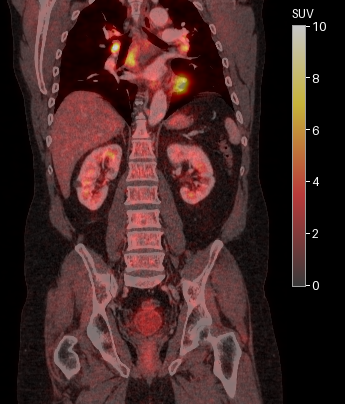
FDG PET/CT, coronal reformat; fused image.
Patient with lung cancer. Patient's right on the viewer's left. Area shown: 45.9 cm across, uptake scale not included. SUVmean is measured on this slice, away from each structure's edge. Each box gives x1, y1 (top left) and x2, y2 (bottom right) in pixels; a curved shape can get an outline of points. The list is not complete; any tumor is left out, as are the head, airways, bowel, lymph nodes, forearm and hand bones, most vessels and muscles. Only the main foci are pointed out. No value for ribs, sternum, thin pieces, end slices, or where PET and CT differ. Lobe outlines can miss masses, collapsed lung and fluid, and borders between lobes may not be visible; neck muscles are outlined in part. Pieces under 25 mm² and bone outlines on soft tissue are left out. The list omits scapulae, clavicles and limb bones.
The plane lies in the middle of the trunk.
Structures:
Right adrenal gland: x1=118 y1=129 x2=124 y2=139
Left kidney: x1=167 y1=144 x2=214 y2=204; SUVmean 2.8
Right kidney: x1=76 y1=144 x2=121 y2=209; SUVmean 3.0
Liver: x1=51 y1=91 x2=124 y2=197; SUVmean 2.0
Left lower lobe: outline 206,76 219,77 223,79 223,82 227,90 228,95 230,98 230,105 232,106 231,106 226,101 226,100 223,97 223,96 221,95 220,93 216,91 213,91 212,90 203,90 202,91 198,91 196,93 193,93 191,97 188,100 188,101 182,104 180,106 175,108 174,110 173,110 172,112 170,112 167,116 165,116 165,113 166,113 167,111 169,110 169,108 170,107 170,101 173,101 175,99 179,99 182,96 187,94 191,90 191,87 194,83 194,79 196,79 197,78 201,78 202,77 205,77; SUVmean 0.9
Right lower lobe: x1=55 y1=64 x2=135 y2=124 and x1=118 y1=71 x2=121 y2=74; SUVmean 0.8
Right middle lobe: x1=62 y1=59 x2=105 y2=68
Left upper lobe: x1=159 y1=0 x2=222 y2=78; SUVmean 0.9
Right upper lobe: x1=62 y1=0 x2=124 y2=61; SUVmean 0.8
Spleen: x1=224 y1=117 x2=239 y2=143; SUVmean 1.3
Stomach: x1=165 y1=113 x2=191 y2=128; SUVmean 2.6
Left atrium: x1=145 y1=64 x2=160 y2=78
Aorta: x1=148 y1=89 x2=166 y2=124 and x1=150 y1=8 x2=167 y2=26; SUVmean 1.8
Portal and splenic vein: x1=188 y1=129 x2=197 y2=135
Pulmonary artery: x1=162 y1=29 x2=177 y2=43; SUVmean 2.0
Right gluteus maximus: x1=48 y1=290 x2=53 y2=320
Left gluteus medius: x1=212 y1=249 x2=244 y2=325; SUVmean 1.0
Right gluteus medius: x1=52 y1=250 x2=87 y2=337; SUVmean 1.1
Left gluteus minimus: x1=205 y1=283 x2=221 y2=325; SUVmean 1.5
Right gluteus minimus: outline 89,298 91,305 89,306 87,323 82,331 76,333 82,316 85,315 88,310 87,301
Left psoas: x1=158 y1=172 x2=183 y2=252; SUVmean 0.9
Left iliopsoas: x1=183 y1=255 x2=205 y2=277; SUVmean 0.9
Right psoas: x1=107 y1=173 x2=124 y2=254; SUVmean 1.0
Right iliacus: x1=92 y1=251 x2=105 y2=269
Left hip bone: outline 214,240 219,240 222,244 204,283 204,306 211,322 199,332 197,345 182,356 173,374 170,374 168,363 170,360 175,360 179,357 184,321 186,320 187,303 183,294 183,281 190,281 202,271; SUVmean 1.2
Right hip bone: outline 78,243 81,243 91,255 95,269 100,273 108,273 110,299 103,307 103,312 110,326 116,355 128,368 126,377 121,375 118,370 104,359 88,335 87,326 92,315 92,283 82,258 74,249 74,246; SUVmean 1.1
Sacrum: x1=125 y1=274 x2=163 y2=287 and x1=111 y1=277 x2=117 y2=295; SUVmean 1.4
Vertebrae (parts of 10 levels): x1=130 y1=2 x2=139 y2=13 and x1=132 y1=15 x2=138 y2=20 and x1=135 y1=102 x2=141 y2=104 and x1=136 y1=113 x2=144 y2=117 and x1=132 y1=120 x2=148 y2=136 and x1=129 y1=140 x2=153 y2=158 and x1=126 y1=161 x2=157 y2=180 and x1=125 y1=186 x2=159 y2=204 and x1=126 y1=210 x2=160 y2=227 and x1=127 y1=231 x2=162 y2=249 and x1=125 y1=253 x2=163 y2=270; SUVmean 2.3
Right ribs: x1=89 y1=0 x2=93 y2=2 and x1=71 y1=10 x2=78 y2=18 and x1=62 y1=31 x2=67 y2=40 and x1=56 y1=49 x2=61 y2=57 and x1=53 y1=66 x2=58 y2=75 and x1=52 y1=83 x2=58 y2=92 and x1=48 y1=98 x2=54 y2=106 and x1=48 y1=113 x2=52 y2=124 and x1=46 y1=135 x2=50 y2=145 and x1=48 y1=165 x2=51 y2=173
Left ribs: x1=193 y1=2 x2=202 y2=9 and x1=209 y1=24 x2=215 y2=33 and x1=216 y1=41 x2=221 y2=50 and x1=222 y1=57 x2=227 y2=67 and x1=225 y1=76 x2=230 y2=84 and x1=231 y1=92 x2=237 y2=103 and x1=236 y1=111 x2=241 y2=122 and x1=242 y1=136 x2=246 y2=145 and x1=240 y1=166 x2=243 y2=175
On PET there is increased uptake at x1=188 y1=192 x2=193 y2=197 and x1=197 y1=163 x2=201 y2=167, in or next to the left kidney (highest among them: peak SUV 4.8 in this picture). On PET there is increased uptake at x1=84 y1=179 x2=88 y2=183, x1=84 y1=189 x2=88 y2=195 and x1=104 y1=150 x2=114 y2=158, in or next to the right kidney (highest among them: peak SUV 5.7 in this picture).
Focal uptake in the right lung field, in or next to the right upper lobe, at x1=108 y1=26 x2=120 y2=54: peak above SUV 10, the top of the scale. There is a focus of increased uptake in the chest, near the midline (peak SUV 7.7 in this picture), at x1=123 y1=39 x2=150 y2=67. There is a focus of increased uptake in the chest, left of the midline, next to the left upper lobe and the pulmonary artery (peak SUV 6.2 in this picture), at x1=175 y1=33 x2=189 y2=53. Focal uptake in the chest, right of the midline, next to the right lower lobe, at x1=107 y1=60 x2=116 y2=70: peak SUV 4.0 in this picture.